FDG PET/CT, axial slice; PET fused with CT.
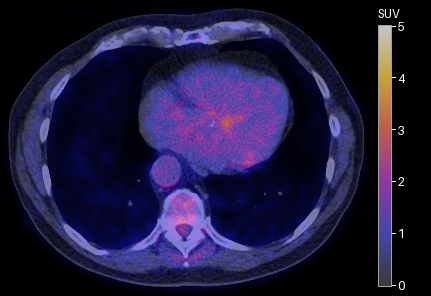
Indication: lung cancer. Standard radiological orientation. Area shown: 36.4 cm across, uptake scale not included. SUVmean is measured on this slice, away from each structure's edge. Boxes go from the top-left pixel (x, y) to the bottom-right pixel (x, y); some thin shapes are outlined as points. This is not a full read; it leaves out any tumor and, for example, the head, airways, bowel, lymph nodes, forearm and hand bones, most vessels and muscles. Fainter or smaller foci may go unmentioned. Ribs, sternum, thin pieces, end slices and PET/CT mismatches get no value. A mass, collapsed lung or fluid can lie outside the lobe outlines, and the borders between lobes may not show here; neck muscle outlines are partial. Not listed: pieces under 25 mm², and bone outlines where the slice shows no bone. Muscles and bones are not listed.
Chest.
Left lower lobe, (206, 122) to (329, 244), SUVmean 0.3. Right lower lobe (49, 117) to (157, 247): SUVmean 0.4. The right middle lobe is at (52, 46) to (165, 135), SUVmean 0.3. Left upper lobe outline (259, 39) (274, 40) (282, 45) (311, 76) (322, 96) (326, 121) (293, 127) (296, 122) (295, 103) (286, 79) (269, 54) (248, 47) (224, 47) (233, 42): SUVmean 0.2. Myocardium outline (255, 74) (268, 74) (285, 83) (291, 97) (288, 122) (268, 159) (249, 169) (233, 169) (230, 163) (249, 159) (267, 144) (283, 110) (283, 97) (274, 84) (259, 81) (249, 86) (225, 116) (207, 116) (232, 88): SUVmean 1.4. The left atrium is at (178, 137) to (229, 169), SUVmean 1.4. Right atrium, (136, 86) to (178, 147), SUVmean 1.0. Left ventricle (201, 82) to (282, 161): SUVmean 1.6. Right ventricle, (175, 62) to (257, 112), SUVmean 1.2. Aorta, (150, 156) to (180, 185) and (179, 111) to (192, 121), SUVmean 1.4.